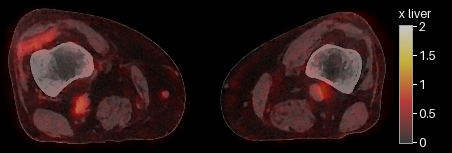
FDG PET/CT, axial view; fused image.
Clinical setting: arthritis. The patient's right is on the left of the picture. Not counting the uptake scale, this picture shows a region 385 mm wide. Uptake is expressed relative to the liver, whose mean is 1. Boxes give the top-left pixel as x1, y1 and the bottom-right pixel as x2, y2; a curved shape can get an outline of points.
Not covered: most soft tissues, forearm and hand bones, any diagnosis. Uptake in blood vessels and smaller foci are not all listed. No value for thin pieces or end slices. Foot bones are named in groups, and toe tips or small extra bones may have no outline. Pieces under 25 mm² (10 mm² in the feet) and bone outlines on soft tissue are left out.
Thigh level.
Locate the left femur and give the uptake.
At x1=305 y1=44 x2=361 y2=92; about 0.1 x liver.
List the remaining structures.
Right femur: x1=31 y1=41 x2=94 y2=95; about 0.1 x liver